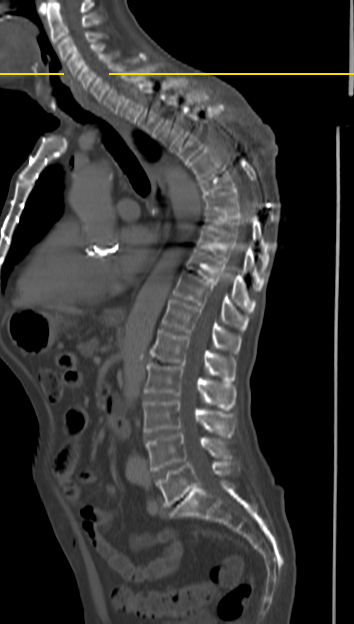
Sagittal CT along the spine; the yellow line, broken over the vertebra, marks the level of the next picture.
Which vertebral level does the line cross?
Level: C5.
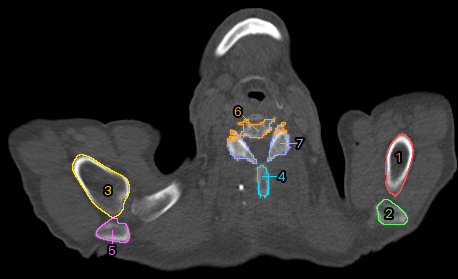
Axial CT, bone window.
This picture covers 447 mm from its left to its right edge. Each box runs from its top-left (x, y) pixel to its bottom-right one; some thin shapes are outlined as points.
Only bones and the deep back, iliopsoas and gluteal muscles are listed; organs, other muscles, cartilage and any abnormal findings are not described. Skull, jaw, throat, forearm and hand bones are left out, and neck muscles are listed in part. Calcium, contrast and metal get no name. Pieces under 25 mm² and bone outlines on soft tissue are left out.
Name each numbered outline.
1: left humerus
2: left scapula
3: right humerus
4: C7 vertebra
5: right scapula
6: C5 vertebra
7: C6 vertebra
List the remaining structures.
Part of C4: (247, 115) to (262, 120)
Left clavicle: (369, 209) to (377, 223)
Right clavicle: (132, 181) to (180, 219)